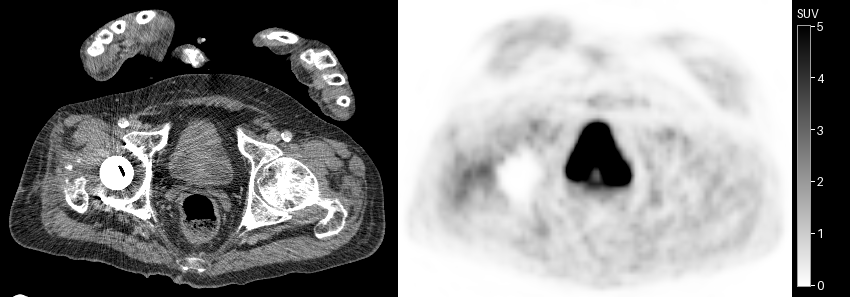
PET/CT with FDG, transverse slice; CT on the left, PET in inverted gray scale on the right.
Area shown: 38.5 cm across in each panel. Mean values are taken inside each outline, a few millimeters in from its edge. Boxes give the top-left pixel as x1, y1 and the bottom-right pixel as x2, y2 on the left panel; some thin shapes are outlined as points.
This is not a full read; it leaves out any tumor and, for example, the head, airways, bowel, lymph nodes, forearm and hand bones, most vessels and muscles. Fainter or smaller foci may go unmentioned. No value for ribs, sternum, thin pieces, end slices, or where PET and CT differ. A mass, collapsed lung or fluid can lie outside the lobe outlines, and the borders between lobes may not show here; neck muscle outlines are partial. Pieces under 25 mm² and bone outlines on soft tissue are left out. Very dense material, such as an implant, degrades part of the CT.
The slice passes through the pelvis.
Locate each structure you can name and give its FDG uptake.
| Structure | Location | Uptake |
|---|---|---|
| urinary bladder | x1=169 y1=120 x2=232 y2=184 | peak above SUV 5, the top of the scale |
| left femoral artery | x1=281 y1=130 x2=292 y2=140 | - |
| right femoral artery | x1=118 y1=118 x2=127 y2=128 | - |
| left femoral vein | x1=265 y1=130 x2=280 y2=143 | - |
| right femoral vein | x1=130 y1=119 x2=141 y2=129 | - |
| left gluteus maximus | x1=215 y1=238 x2=334 y2=271 | SUVmean 0.9 |
| right gluteus maximus | outline 50,207 82,224 154,242 166,252 168,260 153,263 100,241 55,234 47,226 | SUVmean 0.9 |
| left iliopsoas | x1=290 y1=141 x2=332 y2=164 | SUVmean 0.8 |
| right iliopsoas | x1=81 y1=119 x2=112 y2=137 | SUVmean 1.0 |
| left hip bone around the acetabulum | x1=236 y1=129 x2=291 y2=229 | SUVmean 1.0 |
| right hip bone | x1=101 y1=124 x2=169 y2=220 | SUVmean 0.8 |
| coccyx or lowest sacrum | x1=182 y1=258 x2=203 y2=271 | - |
| left femur | x1=258 y1=156 x2=346 y2=237 | SUVmean 0.8 |
| right femur | x1=100 y1=155 x2=133 y2=191 and x1=67 y1=179 x2=87 y2=211 | SUVmean 0.1 |